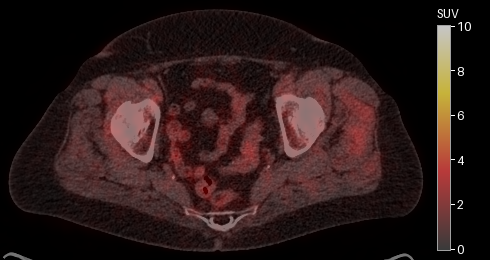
PET/CT with FDG, transverse slice; fused image.
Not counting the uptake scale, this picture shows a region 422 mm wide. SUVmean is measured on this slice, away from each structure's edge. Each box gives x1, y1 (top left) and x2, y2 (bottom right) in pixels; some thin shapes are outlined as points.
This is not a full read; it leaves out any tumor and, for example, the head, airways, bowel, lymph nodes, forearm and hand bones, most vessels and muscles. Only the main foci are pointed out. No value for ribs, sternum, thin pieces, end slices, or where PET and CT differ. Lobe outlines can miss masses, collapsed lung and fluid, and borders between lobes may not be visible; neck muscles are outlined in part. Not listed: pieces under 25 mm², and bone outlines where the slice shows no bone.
The slice passes through the pelvis.
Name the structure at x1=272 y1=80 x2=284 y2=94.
Left external iliac or femoral vein.
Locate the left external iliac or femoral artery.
At x1=285 y1=73 x2=293 y2=83.
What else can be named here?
Left gluteus minimus: outline 340,95 344,95 348,101 344,122 321,149 312,151 328,126; mean SUV 1.1
Right gluteus maximus: outline 65,161 83,175 114,186 159,193 181,209 184,222 171,222 130,206 71,191 60,179 60,169; mean SUV 0.7
Left gluteus medius: x1=308 y1=104 x2=371 y2=172; mean SUV 1.6
Right external iliac or femoral artery: x1=143 y1=78 x2=154 y2=88
Sacrum: x1=185 y1=206 x2=256 y2=231; mean SUV 0.7
Right external iliac or femoral vein: x1=152 y1=84 x2=162 y2=100
Right gluteus minimus: x1=91 y1=112 x2=127 y2=157; mean SUV 1.2
Right gluteus medius: x1=65 y1=115 x2=104 y2=174 and x1=129 y1=176 x2=137 y2=180; mean SUV 1.0
Right iliac bone and acetabulum: x1=111 y1=98 x2=159 y2=162; mean SUV 1.3
Left iliopsoas muscle: x1=289 y1=70 x2=330 y2=94; mean SUV 1.1
Left gluteus maximus: outline 372,160 378,167 378,177 365,191 309,203 273,220 262,216 263,206 292,184 344,175; mean SUV 0.9
Right iliopsoas muscle: x1=106 y1=76 x2=150 y2=99; mean SUV 1.0
Left iliac bone and acetabulum: x1=275 y1=93 x2=325 y2=155; mean SUV 1.3